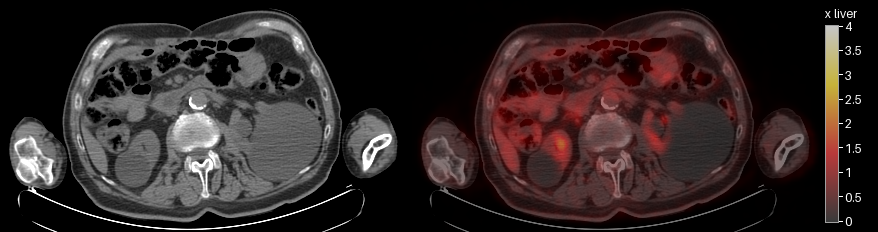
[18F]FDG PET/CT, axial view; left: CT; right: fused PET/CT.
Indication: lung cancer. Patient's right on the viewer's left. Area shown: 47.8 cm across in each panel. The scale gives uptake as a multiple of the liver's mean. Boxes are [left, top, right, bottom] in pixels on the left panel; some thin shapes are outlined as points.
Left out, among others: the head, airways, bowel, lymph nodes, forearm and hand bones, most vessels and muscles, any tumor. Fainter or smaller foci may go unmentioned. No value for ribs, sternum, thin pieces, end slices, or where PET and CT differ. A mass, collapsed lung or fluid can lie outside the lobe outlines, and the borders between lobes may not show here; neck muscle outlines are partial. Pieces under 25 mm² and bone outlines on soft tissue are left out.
Abdomen.
Anatomy and uptake:
- Left kidney: [231, 111, 247, 147] and [255, 102, 266, 130]
- Right kidney: [116, 130, 160, 183]
- Liver: [83, 129, 107, 173]; mean uptake on this slice 1.0 times the whole liver's mean
- Aorta: [189, 89, 207, 107]; about 0.8 x liver
- IVC: [166, 104, 178, 115]
- Left paraspinal muscles: [211, 163, 265, 200]; about 0.3 x liver
- Right paraspinal muscles: [144, 174, 200, 203]; about 0.3 x liver
- Left psoas muscle: [223, 126, 237, 152]
- Right psoas muscle: [166, 139, 175, 161]
- Left humerus: [363, 133, 391, 169]; about 0.2 x liver
- Right humerus: [15, 137, 52, 183]; about 0.2 x liver
- Vertebrae (parts of two levels): [174, 114, 209, 133] and [187, 137, 216, 150] and [209, 151, 220, 167] and [184, 157, 190, 171] and [191, 159, 211, 197]
- Right ribs: [75, 95, 80, 108] and [77, 135, 83, 149] and [102, 176, 113, 184]
- Left ribs: [297, 43, 302, 48] and [324, 125, 330, 137] and [300, 167, 308, 172]